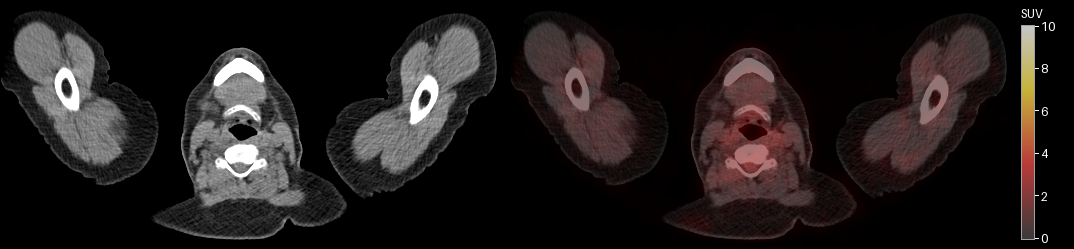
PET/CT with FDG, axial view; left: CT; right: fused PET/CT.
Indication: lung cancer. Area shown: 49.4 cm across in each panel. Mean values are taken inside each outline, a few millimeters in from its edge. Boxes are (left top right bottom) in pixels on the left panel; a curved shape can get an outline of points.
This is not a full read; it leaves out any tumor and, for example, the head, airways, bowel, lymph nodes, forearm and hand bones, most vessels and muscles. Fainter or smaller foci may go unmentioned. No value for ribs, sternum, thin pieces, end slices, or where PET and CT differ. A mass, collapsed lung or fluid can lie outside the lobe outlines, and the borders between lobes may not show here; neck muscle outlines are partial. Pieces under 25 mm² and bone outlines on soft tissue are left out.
Level of the middle cervical spine.
Left deep back muscles (part) (249 174 270 193): SUVmean about 0.9. The right deep back muscles (part) are at (215 181 228 190). Left humerus, (410 76 438 125), SUVmean about 0.9. The right humerus is at (55 67 79 111), SUVmean about 0.8. Cervical vertebrae (parts of two levels): (228 144 251 157) and (224 147 256 163) and (215 158 267 177).